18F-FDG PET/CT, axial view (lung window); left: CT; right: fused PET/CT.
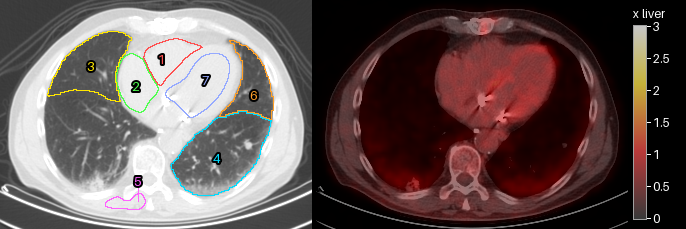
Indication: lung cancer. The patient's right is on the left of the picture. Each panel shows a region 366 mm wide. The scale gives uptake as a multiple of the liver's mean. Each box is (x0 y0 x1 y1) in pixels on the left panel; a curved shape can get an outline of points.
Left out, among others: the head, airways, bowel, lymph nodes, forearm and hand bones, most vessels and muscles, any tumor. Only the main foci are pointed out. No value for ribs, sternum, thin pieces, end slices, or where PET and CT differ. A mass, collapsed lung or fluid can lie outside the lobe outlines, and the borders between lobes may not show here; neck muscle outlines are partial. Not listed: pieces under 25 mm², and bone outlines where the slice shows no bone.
Chest.
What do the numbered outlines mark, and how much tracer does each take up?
1: right ventricle, mean uptake 0.6 times the liver's
2: right atrium, mean uptake 0.6 times the liver's
3: right middle lobe, mean uptake 0.2 times the liver's
4: left lower lobe, mean uptake 0.3 times the liver's
5: right deep back muscles, mean uptake 0.4 times the liver's
6: left upper lobe, mean uptake 0.2 times the liver's
7: left ventricle, mean uptake 0.8 times the liver's
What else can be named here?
Right lower lobe: (44 90 155 189); mean uptake 0.3 times the liver's
Myocardium: outline 208,46 221,46 231,51 236,58 238,71 232,91 222,107 211,117 193,122 191,118 206,110 225,88 230,73 227,57 219,52 205,53 193,63 183,78 164,92 162,85 186,58; mean uptake 0.8 times the liver's
Left atrium: (147 99 188 125); mean uptake 0.7 times the liver's
Aorta: (158 132 182 153); mean uptake 0.7 times the liver's
Left deep back muscles: (154 194 189 211); mean uptake 0.3 times the liver's
Sternum: (153 23 173 33)
Vertebrae (parts of two levels): (123 146 172 199) and (147 200 152 209); mean uptake 0.6 times the liver's
Right ribs: (47 57 61 78) and (37 90 44 108) and (38 120 43 137) and (44 156 57 177) and (84 190 114 198)
Left ribs: (222 28 229 33) and (265 62 276 86) and (273 101 280 122) and (261 139 271 155) and (225 174 253 198) and (178 191 200 203)